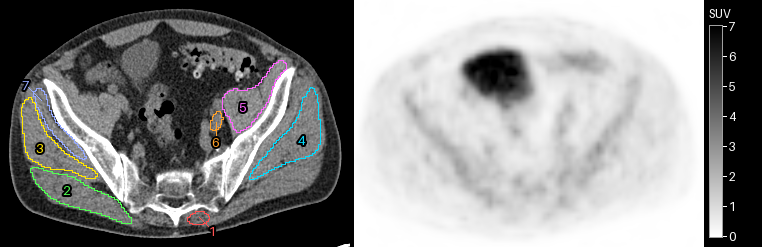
[18F]FDG PET/CT, axial view; CT on the left, PET in inverted gray scale on the right.
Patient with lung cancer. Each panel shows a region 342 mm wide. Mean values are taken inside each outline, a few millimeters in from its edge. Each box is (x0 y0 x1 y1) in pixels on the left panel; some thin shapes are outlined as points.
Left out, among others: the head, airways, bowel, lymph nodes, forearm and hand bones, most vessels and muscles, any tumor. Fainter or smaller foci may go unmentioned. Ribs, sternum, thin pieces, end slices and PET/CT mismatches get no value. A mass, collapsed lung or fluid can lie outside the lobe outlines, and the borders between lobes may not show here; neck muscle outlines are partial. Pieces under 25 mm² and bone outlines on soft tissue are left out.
Pelvis.
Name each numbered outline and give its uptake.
1: left deep back muscles, SUVmean 1.0
2: right gluteus maximus, SUVmean 0.7
3: right gluteus medius, SUVmean 0.8
4: left gluteus medius, SUVmean 0.8
5: left iliopsoas, SUVmean 0.8
6: left iliac vein
7: right gluteus minimus, SUVmean 0.9
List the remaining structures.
Left iliac artery: (213 97 221 110)
Right iliac artery: (107 85 117 93)
Right iliac vein: (115 93 128 110)
Right deep back muscles: (139 210 169 226); SUVmean 1.0
Left gluteus maximus: outline 309,159 315,160 317,167 305,186 259,199 235,215 222,215 233,200 262,180; SUVmean 0.8
Left gluteus minimus: outline 295,77 303,77 309,83 308,90 301,97 297,113 285,132 262,147 264,139 286,112 290,83; SUVmean 0.8
Right iliopsoas: (48 73 118 133); SUVmean 0.8
Left ilium: outline 289,68 294,68 294,72 289,82 285,112 261,140 237,189 225,199 222,177 227,150 236,137 251,127 266,110 276,80; SUVmean 1.9
Right ilium: outline 45,79 60,88 72,112 108,140 120,157 124,186 118,198 84,148 59,124; SUVmean 1.9
Sacrum: (122 153 226 224); SUVmean 1.6
There is also increased uptake at (109 50 172 102) (peak above SUV 7, the top of the scale).